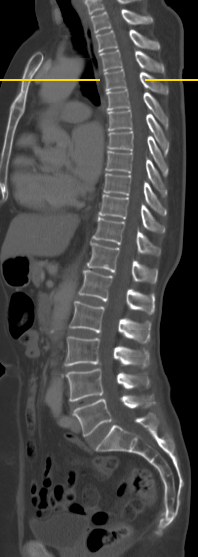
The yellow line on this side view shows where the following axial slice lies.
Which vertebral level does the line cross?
Level: T4.
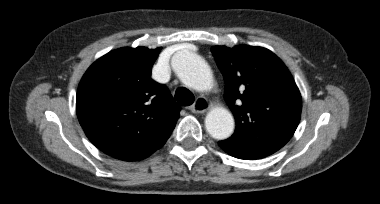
Axial CT, soft-tissue window.
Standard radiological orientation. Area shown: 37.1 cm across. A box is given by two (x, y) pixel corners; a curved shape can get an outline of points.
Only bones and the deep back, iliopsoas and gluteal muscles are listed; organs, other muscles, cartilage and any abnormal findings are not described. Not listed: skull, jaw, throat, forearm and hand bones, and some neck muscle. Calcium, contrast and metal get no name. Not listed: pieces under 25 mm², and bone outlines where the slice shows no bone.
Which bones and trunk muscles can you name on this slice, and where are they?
On this slice:
T4 vertebra: (175, 115)-(201, 140) and (171, 148)-(207, 168)
Left 2nd rib: (249, 41)-(271, 48)
Left 3rd rib: (296, 74)-(305, 96)
Left 4th rib: (296, 120)-(305, 137)
Left 5th rib: (219, 151)-(285, 168)
Right 2nd rib: (95, 46)-(111, 56)
Right 3rd rib: (69, 89)-(74, 113)
Right 4th rib: (83, 138)-(97, 157)
Sternum: (159, 31)-(218, 43)
Left scapula: outline (323, 113) (328, 113) (328, 121) (318, 128) (315, 139) (305, 151) (290, 159) (281, 168) (278, 175) (271, 174) (279, 169) (286, 160) (300, 152) (312, 139) (318, 119)
Right scapula: outline (46, 111) (51, 111) (57, 116) (63, 135) (77, 150) (90, 159) (98, 169) (110, 174) (96, 175) (95, 167) (85, 157) (73, 150) (61, 136) (58, 125) (47, 119)
Left deep back muscles: (194, 157)-(227, 176)
Right deep back muscles: (154, 158)-(185, 176)